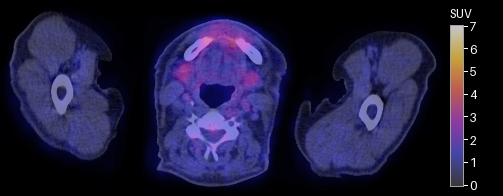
[18F]FDG PET/CT, axial slice; fused image.
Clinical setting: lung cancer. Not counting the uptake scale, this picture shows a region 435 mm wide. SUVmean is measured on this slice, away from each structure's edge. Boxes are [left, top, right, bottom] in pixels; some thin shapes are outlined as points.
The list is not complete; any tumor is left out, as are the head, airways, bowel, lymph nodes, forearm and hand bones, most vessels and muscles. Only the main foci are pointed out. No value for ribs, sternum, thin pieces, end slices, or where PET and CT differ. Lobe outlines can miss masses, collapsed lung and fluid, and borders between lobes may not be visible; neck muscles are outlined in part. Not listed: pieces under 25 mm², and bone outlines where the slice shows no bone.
Level of the middle cervical spine.
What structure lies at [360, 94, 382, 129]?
Left humerus, mean SUV 0.9.
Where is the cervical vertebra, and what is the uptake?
Outline 208,113 218,113 226,120 234,117 234,121 239,124 234,138 223,139 214,148 218,157 216,159 211,152 206,158 206,150 218,144 226,130 224,127 208,129 199,126 197,120 and [186, 114, 201, 138]; mean SUV 1.8.
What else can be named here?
Right humerus: [52, 74, 72, 113]; mean SUV 0.8